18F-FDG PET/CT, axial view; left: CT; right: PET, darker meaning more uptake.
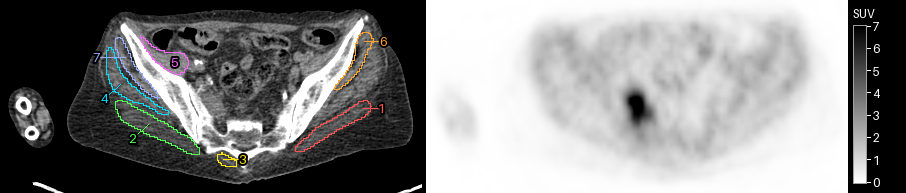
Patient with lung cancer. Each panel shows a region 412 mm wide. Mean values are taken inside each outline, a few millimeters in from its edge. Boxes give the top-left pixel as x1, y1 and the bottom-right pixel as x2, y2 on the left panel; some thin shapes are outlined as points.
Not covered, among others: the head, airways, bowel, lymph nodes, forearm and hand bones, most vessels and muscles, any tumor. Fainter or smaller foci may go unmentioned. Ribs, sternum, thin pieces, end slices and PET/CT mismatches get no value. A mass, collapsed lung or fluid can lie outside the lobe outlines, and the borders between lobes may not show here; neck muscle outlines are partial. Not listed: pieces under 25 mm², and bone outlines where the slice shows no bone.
Pelvic level.
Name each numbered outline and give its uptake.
1: left gluteus maximus, mean SUV 1.2
2: right gluteus maximus, mean SUV 1.2
3: right paraspinal muscles
4: right gluteus medius, mean SUV 1.7
5: right iliopsoas muscle, mean SUV 2.0
6: left gluteus minimus, mean SUV 1.7
7: right gluteus minimus, mean SUV 1.5
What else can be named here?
Right iliac artery: x1=194 y1=58 x2=202 y2=65
Left iliac vein: x1=291 y1=66 x2=299 y2=77
Right iliac vein: x1=189 y1=64 x2=202 y2=71
Left paraspinal muscles: x1=255 y1=155 x2=270 y2=165
Left gluteus medius: outline 372,44 376,46 381,64 377,79 362,96 326,113 338,92 365,68; mean SUV 1.9
Left iliopsoas muscle: outline 346,26 351,29 334,56 317,71 306,74 295,59 298,53 308,50 322,52 337,42; mean SUV 1.9
Left iliac bone: outline 358,20 362,20 362,28 347,69 302,133 291,140 292,117 301,84 335,56; mean SUV 1.9
Right iliac bone: outline 121,24 134,33 155,63 184,80 197,117 193,136 138,69; mean SUV 1.8
Sacrum: outline 197,88 203,89 196,93 197,97 210,115 211,125 221,135 226,134 228,121 232,120 259,123 260,133 270,134 294,95 296,100 288,135 290,142 276,151 263,149 249,157 245,166 241,166 240,160 227,149 208,153 205,144 198,140 198,112 189,91 196,93; mean SUV 2.0
There is increased uptake at x1=200 y1=90 x2=225 y2=126 (peak above the display maximum of SUV 7).